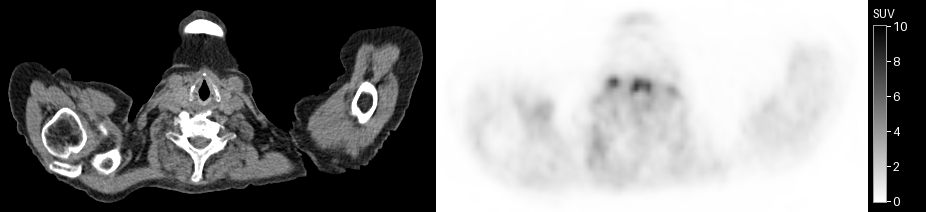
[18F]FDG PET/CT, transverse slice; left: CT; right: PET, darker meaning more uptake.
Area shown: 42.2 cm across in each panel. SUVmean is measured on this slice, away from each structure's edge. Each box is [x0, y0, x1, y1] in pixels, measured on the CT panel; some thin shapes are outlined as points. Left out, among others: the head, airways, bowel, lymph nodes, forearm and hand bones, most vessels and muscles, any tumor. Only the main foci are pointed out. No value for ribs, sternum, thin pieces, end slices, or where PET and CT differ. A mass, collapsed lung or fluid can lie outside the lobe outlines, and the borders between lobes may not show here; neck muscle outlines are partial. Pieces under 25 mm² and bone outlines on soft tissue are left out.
Level of the lower cervical spine.
[{"structure": "left thyroid lobe", "location": "[219, 99, 224, 109]"}, {"structure": "right thyroid lobe", "location": "[182, 95, 187, 104]"}, {"structure": "left deep back muscles (part)", "location": "[206, 155, 235, 177]", "uptake": "SUVmean 1.1"}, {"structure": "right deep back muscles (part)", "location": "[160, 150, 190, 175]", "uptake": "SUVmean 1.8"}, {"structure": "right clavicle", "location": "[93, 148, 121, 172]", "uptake": "SUVmean 1.1"}, {"structure": "left humerus", "location": "[351, 83, 376, 124]", "uptake": "SUVmean 1.1"}, {"structure": "right humerus", "location": "[42, 108, 86, 158]", "uptake": "SUVmean 0.6"}, {"structure": "right scapula", "location": "[51, 161, 80, 177] and [100, 125, 107, 135]"}, {"structure": "cervical vertebrae (parts of two levels)", "location": "[175, 112, 219, 134] and outline 217,126 215,137 229,133 236,136 209,154 200,169 200,179 192,180 194,160 166,133 173,132 182,137 184,130 188,130 193,136 186,136 186,142 194,149 202,150 212,140 203,133", "uptake": "SUVmean 1.8"}]
A focus of increased uptake lies at the level of the lower neck, near the midline, in front of the spine, at [192, 77, 218, 98]; peak SUV 7.9 in this picture. There is a focus of increased uptake at the level of the lower neck, right of the midline, in front of the spine (peak SUV 7.0 in this picture), at [170, 76, 185, 92].